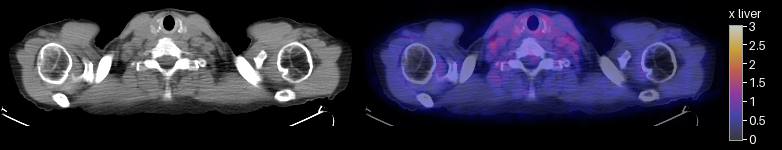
FDG PET/CT, transverse slice; left: CT; right: fused PET/CT.
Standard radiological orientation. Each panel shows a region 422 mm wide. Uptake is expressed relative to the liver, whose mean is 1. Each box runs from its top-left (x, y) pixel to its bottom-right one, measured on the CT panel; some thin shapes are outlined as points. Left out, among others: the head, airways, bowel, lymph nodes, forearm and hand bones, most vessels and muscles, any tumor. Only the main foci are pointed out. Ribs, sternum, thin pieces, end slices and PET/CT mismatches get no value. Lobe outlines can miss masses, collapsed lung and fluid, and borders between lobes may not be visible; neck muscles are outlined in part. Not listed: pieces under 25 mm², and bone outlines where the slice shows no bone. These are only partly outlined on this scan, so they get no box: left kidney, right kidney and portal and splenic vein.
Lower neck and top of the chest.
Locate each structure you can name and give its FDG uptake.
Right thyroid lobe: (151, 25) to (156, 34). Left deep back muscles: (173, 74) to (194, 94). The right deep back muscles are at (138, 71) to (160, 92). Left clavicle at (238, 59) to (263, 84). Right clavicle: (91, 57) to (109, 83). Left humerus: (277, 43) to (312, 81). Right humerus at (38, 43) to (71, 83). The left scapula is at (276, 89) to (293, 99) and (255, 53) to (265, 72). Right scapula at (67, 62) to (93, 83) and (53, 93) to (68, 105). Vertebrae (parts of two levels) at (141, 40) to (190, 56) and (177, 59) to (198, 69) and (136, 61) to (157, 70) and (165, 63) to (182, 78) and (149, 65) to (162, 71). Left rib: (198, 59) to (204, 63).